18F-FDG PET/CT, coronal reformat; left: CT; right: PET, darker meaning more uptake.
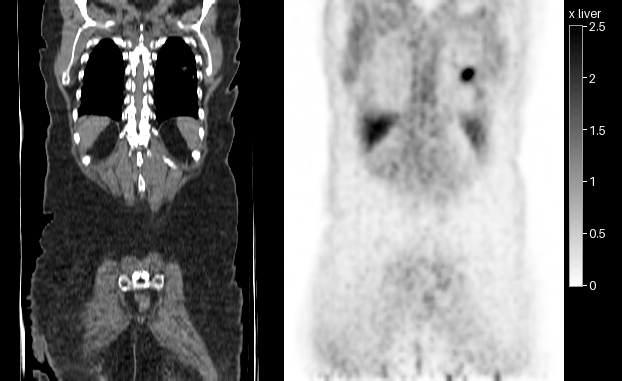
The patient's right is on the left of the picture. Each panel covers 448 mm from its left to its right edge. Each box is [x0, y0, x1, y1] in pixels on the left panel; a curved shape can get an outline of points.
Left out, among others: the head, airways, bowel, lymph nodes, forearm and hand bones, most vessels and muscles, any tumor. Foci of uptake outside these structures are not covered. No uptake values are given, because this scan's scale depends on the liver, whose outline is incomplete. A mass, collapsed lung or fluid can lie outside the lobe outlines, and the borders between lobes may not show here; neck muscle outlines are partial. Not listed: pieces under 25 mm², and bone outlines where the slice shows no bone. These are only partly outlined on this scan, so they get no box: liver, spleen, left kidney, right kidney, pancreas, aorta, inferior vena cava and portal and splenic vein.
The plane lies in the back part of the trunk.
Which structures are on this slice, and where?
Left lower lobe at [155, 41, 197, 121]. Right lower lobe: [78, 50, 123, 121]. The left upper lobe is at [170, 37, 179, 40] and [191, 56, 195, 65]. The right upper lobe is at [96, 41, 116, 49]. Left deep back muscles: [143, 144, 176, 208] and [144, 22, 158, 43] and [146, 253, 161, 271]. The right deep back muscles are at [106, 147, 137, 199] and [122, 19, 138, 46] and [119, 256, 138, 274]. Left gluteus maximus: [151, 265, 212, 374]. Right gluteus maximus: [82, 262, 126, 355]. The sacrum is at [119, 272, 162, 289]. Left scapula at outline 204,0 214,0 209,6 199,28 209,50 210,74 207,74 207,50 203,46 197,31 193,30 192,27 188,27 188,25 195,25 201,18 and [177, 22, 183, 27]. Right scapula: outline 75,0 85,0 85,11 92,22 96,22 97,25 101,25 102,22 104,25 106,22 110,22 110,27 84,27 80,31 74,47 72,65 68,72 69,80 68,83 63,83 64,72 67,71 72,58 75,37 79,28 82,28 85,24 78,3. Vertebrae (parts of 11 levels) at [140, 25, 142, 30] and [139, 34, 142, 43] and [124, 41, 131, 49] and [150, 41, 156, 49] and [130, 44, 149, 55] and [129, 56, 138, 65] and [143, 56, 151, 65] and [132, 66, 135, 74] and [144, 66, 148, 77] and [132, 84, 135, 90] and [143, 84, 146, 93] and [128, 97, 133, 108] and [143, 97, 149, 111] and [127, 109, 135, 130] and [140, 109, 149, 130] and [126, 125, 149, 146] and [129, 150, 130, 155] and [147, 150, 150, 155] and [137, 153, 142, 165] and [139, 175, 143, 189]. Right ribs: [114, 37, 123, 46] and [86, 41, 96, 46] and [81, 53, 86, 61] and [123, 53, 127, 58] and [125, 66, 129, 74] and [78, 72, 83, 80] and [126, 81, 130, 90] and [76, 91, 80, 99] and [125, 94, 129, 102] and [73, 109, 76, 121] and [122, 109, 126, 118] and [120, 131, 124, 136] and [74, 134, 78, 143] and [83, 156, 88, 165]. The left ribs are at [158, 37, 164, 43] and [185, 37, 195, 46] and [152, 53, 156, 58] and [196, 56, 201, 65] and [149, 69, 153, 74] and [197, 72, 201, 80] and [148, 81, 151, 90] and [197, 87, 201, 99] and [148, 94, 152, 102] and [199, 109, 203, 121] and [150, 112, 154, 118] and [199, 128, 203, 140] and [152, 128, 157, 133] and [193, 150, 199, 161] and [164, 156, 174, 168].